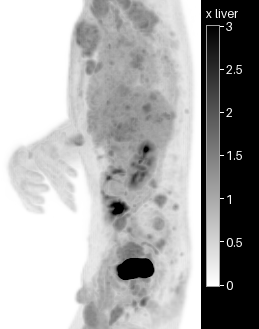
FDG PET maximum intensity projection (MIP), lateral view, front of the body on the left, shoulders to thighs, in inverted gray scale.
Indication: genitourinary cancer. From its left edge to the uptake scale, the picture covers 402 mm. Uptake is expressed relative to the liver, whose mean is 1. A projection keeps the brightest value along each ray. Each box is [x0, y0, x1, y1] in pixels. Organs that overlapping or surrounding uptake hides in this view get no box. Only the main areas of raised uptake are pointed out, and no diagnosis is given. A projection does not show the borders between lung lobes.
From top to bottom:
- Liver: [84, 85, 175, 167]; projected value about 1.1 x the liver's mean
- Urinary bladder: [101, 255, 154, 280]; peak above 3 times the liver's mean, the top of the scale
- Kidney region: [121, 136, 161, 194]; peak above 3 times the liver's mean, the top of the scale
Focal uptake at the level of the chest, at [75, 21, 89, 46]: peak uptake 1.7 times the liver's mean. A focus of increased uptake lies at the level of the chest, at [84, 39, 96, 55]; peak uptake 1.6 times the liver's mean. Focal uptake at the level of the chest, at [130, 60, 138, 68]: peak uptake 1.6 times the liver's mean. There is a focus of increased uptake at the level of the lower neck (peak uptake 1.5 times the liver's mean), at [90, 0, 108, 14]. There is a focus of increased uptake at the level of the chest (peak uptake 1.5 times the liver's mean), at [135, 54, 142, 62]. A focus of increased uptake lies at the level of the chest, at [86, 60, 94, 74]; peak uptake 1.5 times the liver's mean.
Further areas of uptake project over the abdomen or pelvis at [108, 200, 128, 215]; peak above 3 times the liver's mean, the top of the scale.